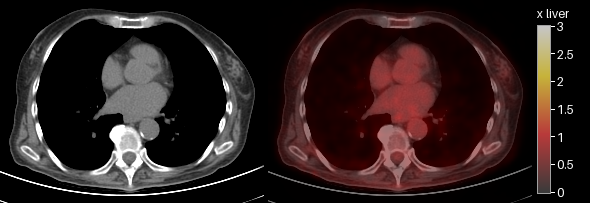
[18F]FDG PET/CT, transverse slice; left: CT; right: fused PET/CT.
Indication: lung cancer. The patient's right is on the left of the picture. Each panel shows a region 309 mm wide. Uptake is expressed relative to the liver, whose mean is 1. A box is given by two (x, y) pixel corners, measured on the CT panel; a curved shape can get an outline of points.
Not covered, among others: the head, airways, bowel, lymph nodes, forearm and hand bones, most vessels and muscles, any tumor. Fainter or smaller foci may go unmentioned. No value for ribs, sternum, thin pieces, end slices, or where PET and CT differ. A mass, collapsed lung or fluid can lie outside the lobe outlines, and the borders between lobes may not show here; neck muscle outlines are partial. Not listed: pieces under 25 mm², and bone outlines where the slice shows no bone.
Chest.
On this slice:
- Left lower lobe: (145, 94)-(225, 166); mean uptake 0.3 times the liver's
- Right lower lobe: (37, 94)-(121, 169); mean uptake 0.3 times the liver's
- Right middle lobe: (37, 31)-(128, 99); mean uptake 0.2 times the liver's
- Left upper lobe: (135, 23)-(224, 103); mean uptake 0.1 times the liver's
- Right upper lobe: (69, 21)-(132, 36)
- Myocardium: (151, 65)-(162, 76)
- Left atrium: (111, 83)-(164, 116); mean uptake 0.8 times the liver's
- Right atrium: (99, 55)-(121, 88); mean uptake 0.7 times the liver's
- Right ventricle: (131, 43)-(160, 65); mean uptake 0.6 times the liver's
- Aorta: (139, 119)-(158, 140) and (124, 64)-(138, 81); mean uptake 0.7 times the liver's
- Left deep back muscles: (134, 169)-(161, 183); mean uptake 0.4 times the liver's
- Right deep back muscles: (103, 171)-(125, 185)
- Left scapula: (215, 142)-(232, 153)
- Right scapula: (22, 146)-(38, 159)
- Sternum: (117, 18)-(146, 27)
- Vertebrae (parts of two levels): (112, 126)-(141, 165) and (123, 167)-(136, 183)
- Right ribs: (43, 39)-(56, 62) and (33, 78)-(38, 94) and (32, 103)-(36, 117) and (36, 124)-(42, 140) and (48, 150)-(65, 170) and (91, 152)-(116, 173)
- Left ribs: (207, 47)-(217, 63) and (223, 80)-(228, 92) and (226, 102)-(231, 114) and (219, 118)-(224, 132) and (197, 142)-(212, 163) and (141, 148)-(170, 170)